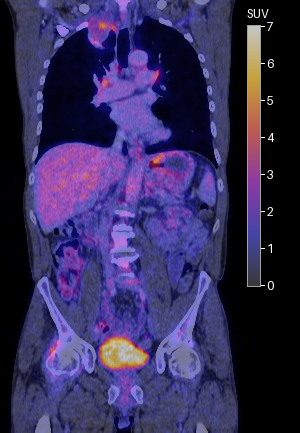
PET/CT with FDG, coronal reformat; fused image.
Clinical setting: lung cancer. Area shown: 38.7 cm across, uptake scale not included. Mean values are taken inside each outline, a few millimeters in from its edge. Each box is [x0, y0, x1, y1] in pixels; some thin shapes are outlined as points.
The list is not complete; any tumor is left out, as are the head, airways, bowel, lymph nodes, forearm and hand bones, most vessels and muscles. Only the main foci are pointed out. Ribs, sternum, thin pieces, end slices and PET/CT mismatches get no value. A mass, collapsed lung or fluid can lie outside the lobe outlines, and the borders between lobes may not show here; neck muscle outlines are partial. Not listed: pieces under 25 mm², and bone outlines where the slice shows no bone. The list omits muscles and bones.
The plane lies in the middle of the trunk.
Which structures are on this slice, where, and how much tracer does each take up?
Outlined structures:
- Left adrenal gland: [144, 186, 154, 201]
- Right adrenal gland: [98, 189, 107, 200]
- Urinary bladder: [98, 339, 147, 370]; peak over SUV 7, where the scale ends
- Liver: [33, 142, 103, 233] and [115, 157, 124, 179]; SUVmean about 2.7
- Left lower lobe: [145, 105, 216, 166]; SUVmean about 0.5
- Right lower lobe: [35, 107, 114, 160] and [123, 144, 125, 151]; SUVmean about 0.4
- Right middle lobe: [43, 94, 105, 113]; SUVmean about 0.4
- Left upper lobe: [136, 19, 206, 119]; SUVmean about 0.5
- Right upper lobe: [43, 28, 114, 98]; SUVmean about 0.5
- Pancreas: [158, 195, 181, 203]; SUVmean about 1.5
- Spleen: [198, 172, 215, 205]; SUVmean about 1.7
- Myocardium: [147, 126, 169, 143]; SUVmean about 1.8
- Left atrium: [112, 97, 155, 134]; SUVmean about 1.8
- Right atrium: [116, 129, 122, 136]
- Aorta: [125, 161, 142, 201] and [128, 51, 147, 65]; SUVmean about 2.2
- Right iliac artery: [111, 287, 115, 295]
- Right external iliac artery: [93, 326, 97, 331]
- Left iliac vein: [118, 279, 138, 290]; SUVmean about 1.7
- Left external iliac vein: [147, 313, 154, 333]
- Right common iliac vein: [106, 272, 113, 290]; SUVmean about 2.1
- Right external iliac vein: [92, 332, 97, 342]
- Inferior vena cava: [100, 131, 125, 190] and [98, 212, 112, 267]; SUVmean about 2.2
- Portal and splenic vein: [156, 189, 165, 196]
- Pulmonary artery: [99, 71, 152, 100]; SUVmean about 2.0
A focus of increased uptake lies in the lower neck or upper chest, right of the midline, at [98, 22, 106, 29]; peak SUV 5.3 in this picture. There is a focus of increased uptake in the chest, left of the midline, next to the left lower lobe (peak SUV 4.9 in this picture), at [152, 154, 162, 164]. A focus of increased uptake lies in the lower neck or upper chest, right of the midline, at [110, 26, 114, 29]; peak SUV 4.2 in this picture. There is a focus of increased uptake in the chest, right of the midline, next to the pulmonary artery (peak SUV 4.2 in this picture), at [103, 79, 107, 85].